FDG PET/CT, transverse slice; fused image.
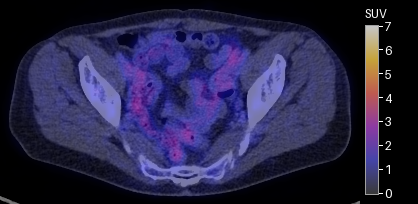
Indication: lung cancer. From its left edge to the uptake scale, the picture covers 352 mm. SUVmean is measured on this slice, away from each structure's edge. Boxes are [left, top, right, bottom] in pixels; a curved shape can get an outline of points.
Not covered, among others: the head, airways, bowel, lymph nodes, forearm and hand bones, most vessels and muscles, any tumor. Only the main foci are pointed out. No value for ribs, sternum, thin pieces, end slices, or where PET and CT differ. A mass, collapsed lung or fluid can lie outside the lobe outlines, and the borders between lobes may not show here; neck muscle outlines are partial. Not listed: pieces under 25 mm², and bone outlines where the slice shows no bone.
Pelvis.
Structures:
Left external iliac artery: [243, 47, 249, 54]
Right external iliac artery: [115, 52, 123, 60]
Left external iliac vein: [233, 55, 243, 74]
Right external iliac vein: [123, 60, 134, 79]
Left gluteus maximus: outline 327,114 325,130 316,139 272,154 239,173 233,171 267,138 286,134; SUVmean 0.5
Right gluteus maximus: outline 36,112 43,112 109,141 139,166 146,180 136,179 108,160 50,139 39,128; SUVmean 0.6
Left gluteus medius: [266, 51, 331, 131]; SUVmean 0.6
Right gluteus medius: outline 41,57 51,64 60,93 84,117 103,127 103,133 74,120 56,119 36,105 32,64; SUVmean 0.7
Left gluteus minimus: outline 295,52 305,55 302,83 280,110 273,111 289,80; SUVmean 0.7
Right gluteus minimus: outline 59,55 68,58 78,90 97,114 76,105 59,83 56,76; SUVmean 0.7
Left iliopsoas: [238, 34, 292, 83]; SUVmean 0.8
Right iliopsoas: [72, 40, 126, 88]; SUVmean 0.8
Left ilium: [247, 55, 285, 126] and [240, 134, 248, 154]; SUVmean 1.1
Right ilium: [78, 57, 120, 125]; SUVmean 1.2
Sacrum: [140, 152, 232, 185]; SUVmean 1.1